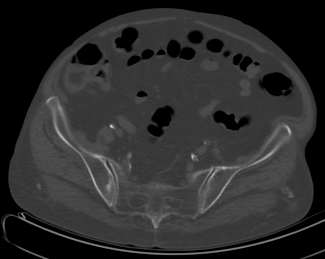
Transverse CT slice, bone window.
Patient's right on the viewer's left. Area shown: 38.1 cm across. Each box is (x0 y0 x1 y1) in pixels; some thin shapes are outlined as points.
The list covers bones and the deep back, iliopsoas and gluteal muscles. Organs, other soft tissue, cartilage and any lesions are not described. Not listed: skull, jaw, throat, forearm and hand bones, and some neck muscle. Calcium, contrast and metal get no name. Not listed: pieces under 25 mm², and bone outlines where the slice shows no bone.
Pelvic level.
Left iliac bone at outline 279,124 285,124 290,129 288,141 266,159 238,171 218,198 201,212 203,190 212,169 217,166 242,165 253,159 264,148. Right iliac bone: outline 53,96 58,100 74,140 85,149 107,159 106,165 114,181 111,205 97,191 82,158 57,134 52,115 45,103. Sacrum: (109 161 211 228). The left paraspinal muscles are at (164 220 182 231). The right paraspinal muscles are at (128 217 149 229). Left gluteus maximus: (194 193 274 230). Right gluteus maximus: outline 45,177 54,178 105,206 118,219 119,224 108,224 51,198 42,185. Left gluteus medius at outline 290,146 294,150 294,162 284,179 271,186 253,188 224,197 227,189 238,179 268,165. Right gluteus medius: outline 35,123 50,144 88,176 88,185 50,173 36,163 30,142 30,130. Right gluteus minimus: outline 44,111 48,114 54,131 75,153 79,161 60,150 51,141 43,123. The left iliopsoas muscle is at (233 144 264 163) and (213 141 221 159). Right iliopsoas muscle: (73 128 112 153).